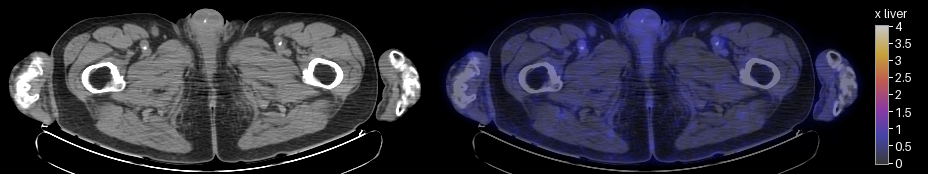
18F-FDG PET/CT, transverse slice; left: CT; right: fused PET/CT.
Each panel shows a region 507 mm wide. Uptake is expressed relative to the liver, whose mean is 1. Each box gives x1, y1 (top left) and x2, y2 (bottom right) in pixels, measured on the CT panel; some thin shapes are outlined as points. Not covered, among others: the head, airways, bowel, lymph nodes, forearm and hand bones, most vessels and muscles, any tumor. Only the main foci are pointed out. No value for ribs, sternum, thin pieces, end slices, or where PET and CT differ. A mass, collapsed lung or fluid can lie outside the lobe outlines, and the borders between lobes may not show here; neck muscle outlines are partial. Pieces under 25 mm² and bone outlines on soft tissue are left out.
Level of the upper thighs, below the pelvic bones.
Outlined structures:
Left gluteus maximus: x1=241 y1=100 x2=333 y2=148; mean uptake 0.3 times the liver's
Right gluteus maximus: x1=92 y1=104 x2=187 y2=151; mean uptake 0.3 times the liver's
Left femur: x1=303 y1=58 x2=343 y2=89; mean uptake 0.3 times the liver's
Right femur: x1=81 y1=62 x2=125 y2=93; mean uptake 0.3 times the liver's